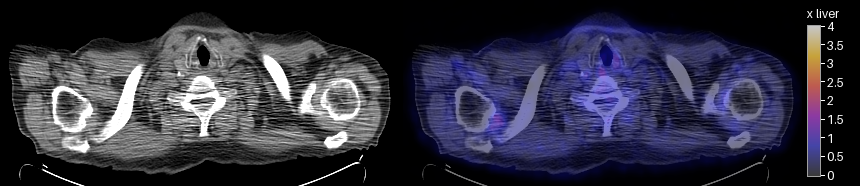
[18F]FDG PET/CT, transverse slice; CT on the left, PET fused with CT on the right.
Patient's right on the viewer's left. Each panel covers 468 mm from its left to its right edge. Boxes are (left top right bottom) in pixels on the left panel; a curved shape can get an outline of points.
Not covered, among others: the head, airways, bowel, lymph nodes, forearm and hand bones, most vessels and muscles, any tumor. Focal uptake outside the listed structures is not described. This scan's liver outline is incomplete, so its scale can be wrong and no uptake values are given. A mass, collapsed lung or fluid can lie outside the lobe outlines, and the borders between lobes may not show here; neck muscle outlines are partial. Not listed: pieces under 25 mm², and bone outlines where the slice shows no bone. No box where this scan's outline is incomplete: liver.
The slice passes through the lower neck.
| Structure | Location |
|---|---|
| right thyroid lobe | (176 60 185 71) |
| left deep back muscles (part) | (211 110 235 134) |
| right deep back muscles (part) | (172 113 196 135) |
| left clavicle | outline 264,56 270,57 281,69 288,85 289,100 280,91 266,65 |
| right clavicle | outline 138,66 140,73 126,121 110,135 96,139 92,135 92,129 103,126 115,114 126,83 |
| left humerus | (321 79 360 121) |
| right humerus | (52 86 91 133) |
| left scapula | (298 84 328 117) and (325 131 346 147) |
| right scapula | (64 133 88 151) |
| vertebrae (parts of two levels) | (194 76 208 81) and outline 207,80 217,91 233,89 235,93 227,97 223,106 211,114 206,134 200,135 201,120 195,111 186,110 168,100 168,96 181,93 185,95 192,83 |